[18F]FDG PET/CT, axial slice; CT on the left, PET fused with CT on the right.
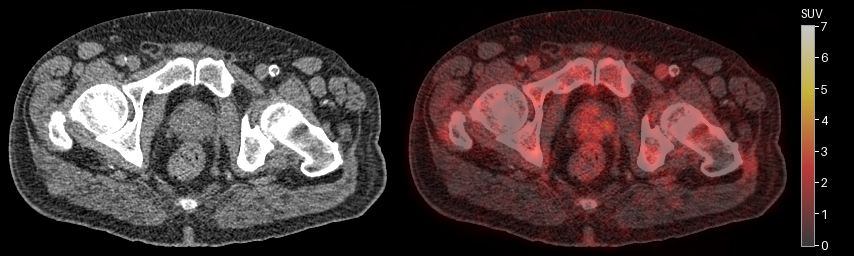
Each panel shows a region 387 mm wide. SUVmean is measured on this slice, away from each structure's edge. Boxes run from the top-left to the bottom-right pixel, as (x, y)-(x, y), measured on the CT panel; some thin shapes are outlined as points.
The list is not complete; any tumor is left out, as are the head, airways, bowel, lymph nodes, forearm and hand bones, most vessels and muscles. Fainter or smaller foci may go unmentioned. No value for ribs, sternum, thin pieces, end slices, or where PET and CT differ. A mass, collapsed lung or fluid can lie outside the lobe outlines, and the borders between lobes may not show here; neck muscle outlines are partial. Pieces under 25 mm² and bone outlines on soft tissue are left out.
Pelvic level.
Anatomy and uptake:
- Left femoral artery: (269, 65)-(279, 76)
- Right femoral artery: (117, 55)-(126, 65)
- Left femoral vein: (255, 65)-(268, 79)
- Right femoral vein: (127, 55)-(139, 70)
- Left gluteus maximus: (214, 177)-(351, 225); SUVmean 0.6
- Right gluteus maximus: (37, 149)-(162, 224); SUVmean 0.6
- Right gluteus medius: (32, 97)-(46, 134)
- Left iliopsoas: (280, 78)-(317, 117); SUVmean 0.9
- Right iliopsoas: (86, 60)-(116, 77); SUVmean 0.9
- Left acetabulum and ischium: (237, 115)-(273, 171); SUVmean 1.6
- Left pubic bone: (197, 58)-(233, 96); SUVmean 1.9
- Right acetabulum, ischium and pubic bone: outline (180, 57) (193, 63) (193, 79) (165, 93) (151, 93) (143, 100) (139, 131) (142, 162) (134, 165) (98, 141) (97, 137) (101, 132) (120, 128) (135, 116) (134, 103) (124, 93) (123, 85) (139, 82) (162, 69) (169, 60); SUVmean 1.7
- Coccyx or lowest sacrum: (180, 199)-(196, 208)
- Left femur: (261, 102)-(342, 176); SUVmean 1.2
- Right femur: (46, 84)-(127, 149); SUVmean 1.1